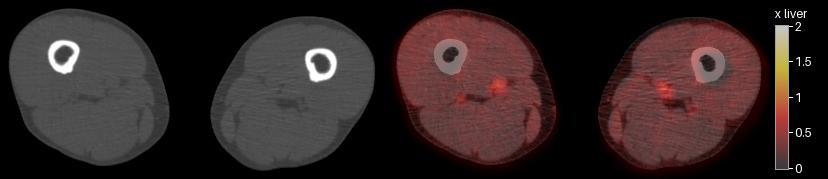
FDG PET/CT, axial view (bone window); left: CT; right: fused PET/CT.
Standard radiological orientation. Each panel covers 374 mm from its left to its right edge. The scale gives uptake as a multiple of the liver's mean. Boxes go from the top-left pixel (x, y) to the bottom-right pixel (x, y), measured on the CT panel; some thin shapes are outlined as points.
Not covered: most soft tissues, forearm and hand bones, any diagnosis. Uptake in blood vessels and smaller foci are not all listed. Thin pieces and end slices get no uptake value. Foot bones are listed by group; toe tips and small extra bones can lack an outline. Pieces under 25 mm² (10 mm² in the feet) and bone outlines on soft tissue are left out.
Thigh level.
Left femur, (304, 47) to (337, 83), mean uptake 0.1 times the liver's. The right femur is at (47, 39) to (80, 74), mean uptake 0.1 times the liver's.